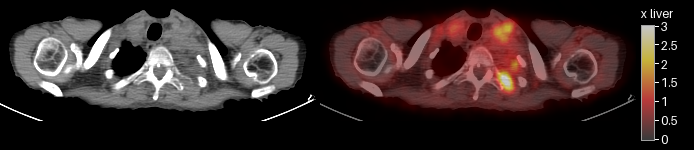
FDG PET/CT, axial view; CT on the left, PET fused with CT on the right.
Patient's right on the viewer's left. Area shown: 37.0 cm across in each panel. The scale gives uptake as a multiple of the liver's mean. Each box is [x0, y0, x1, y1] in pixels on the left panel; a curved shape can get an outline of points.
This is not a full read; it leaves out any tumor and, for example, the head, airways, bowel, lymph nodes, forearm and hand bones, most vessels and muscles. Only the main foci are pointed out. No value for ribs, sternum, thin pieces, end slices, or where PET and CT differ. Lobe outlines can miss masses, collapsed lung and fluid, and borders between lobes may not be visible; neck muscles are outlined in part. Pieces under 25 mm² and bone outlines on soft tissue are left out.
Lower neck and top of the chest.
Structures:
Right upper lobe: [113, 42, 144, 74]
Left deep back muscles: [160, 84, 179, 101]; mean uptake 0.3 times the liver's
Right deep back muscles: [130, 82, 152, 98]; mean uptake 0.4 times the liver's
Left clavicle: [210, 47, 228, 80]
Right clavicle: outline 104,34 107,34 107,38 96,60 87,69 80,70 83,61
Left humerus: [244, 49, 276, 85]; mean uptake 0.2 times the liver's
Right humerus: [34, 38, 66, 75]; mean uptake 0.2 times the liver's
Left scapula: [253, 84, 273, 96]
Right scapula: [61, 45, 82, 72] and [41, 80, 60, 95]
Vertebrae (parts of two levels): [148, 47, 172, 65] and outline 151,66 152,74 157,81 160,81 169,70 171,76 179,81 182,88 178,89 169,82 163,83 158,88 149,80 136,84 135,80 146,73 and [153, 90, 157, 99]; mean uptake 0.7 times the liver's
Right ribs: [110, 49, 118, 57] and [116, 63, 147, 87] and [106, 70, 113, 77]
Left ribs: [197, 56, 205, 66] and [173, 67, 179, 75] and [194, 74, 205, 86]
A focus of increased uptake lies in the lower neck or upper chest, left of the midline, next to the spine, at [177, 70, 193, 91]; peak above 3 times the liver's mean, the top of the scale. Focal uptake in the lower neck or upper chest, left of the midline, at [174, 22, 192, 41]: peak uptake 2.1 times the liver's mean.